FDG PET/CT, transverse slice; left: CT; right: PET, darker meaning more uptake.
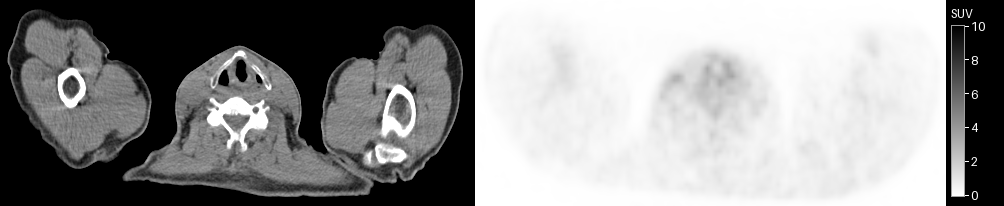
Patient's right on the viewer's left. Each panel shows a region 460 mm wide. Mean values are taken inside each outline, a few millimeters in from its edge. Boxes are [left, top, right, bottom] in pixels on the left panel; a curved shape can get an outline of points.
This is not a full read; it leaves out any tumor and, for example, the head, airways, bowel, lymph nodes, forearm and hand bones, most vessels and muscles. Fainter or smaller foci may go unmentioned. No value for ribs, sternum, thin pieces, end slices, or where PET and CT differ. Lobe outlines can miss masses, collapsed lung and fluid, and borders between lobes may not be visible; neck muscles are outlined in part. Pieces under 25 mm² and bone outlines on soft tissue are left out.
The slice passes through the middle of the neck.
| Structure | Location | Uptake |
|---|---|---|
| left clavicle | [365, 153, 370, 162] | - |
| left humerus | [379, 84, 415, 141] | mean SUV 0.8 |
| right humerus | [58, 68, 85, 108] | mean SUV 0.8 |
| left scapula | [376, 143, 406, 162] | mean SUV 0.7 |
| cervical vertebrae (parts of two levels) | outline 234,97 249,105 264,100 264,105 268,106 264,113 258,112 257,105 251,108 258,122 267,122 264,129 249,127 245,131 242,140 247,145 245,150 241,150 237,139 228,147 231,133 225,125 208,121 212,112 209,108 220,109 211,99 224,103 and [255, 113, 267, 122] | mean SUV 1.9 |
Focal uptake in the middle of the neck, left of the midline, in front of the spine, at [242, 63, 260, 85]: SUV up to 3.5 here. A focus of increased uptake lies in the middle of the neck, near the midline, in front of the spine, at [230, 66, 234, 75]; SUV up to 3.3 here.